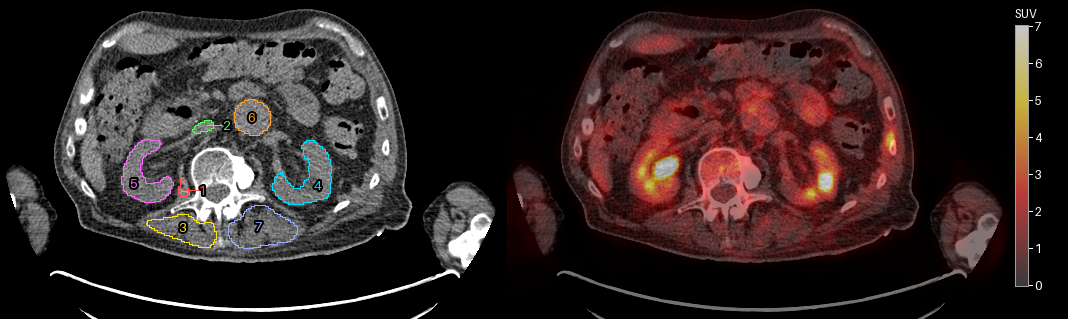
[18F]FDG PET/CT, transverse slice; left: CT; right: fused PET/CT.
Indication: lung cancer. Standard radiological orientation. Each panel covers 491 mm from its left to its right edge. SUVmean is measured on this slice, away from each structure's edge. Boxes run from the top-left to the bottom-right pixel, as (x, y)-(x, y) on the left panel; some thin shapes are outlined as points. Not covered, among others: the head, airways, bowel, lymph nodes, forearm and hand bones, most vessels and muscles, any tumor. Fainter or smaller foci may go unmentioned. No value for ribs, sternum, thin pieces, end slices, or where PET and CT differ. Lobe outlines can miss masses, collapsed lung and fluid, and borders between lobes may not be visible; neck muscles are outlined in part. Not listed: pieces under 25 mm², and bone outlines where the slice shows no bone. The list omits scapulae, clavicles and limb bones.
Abdominal level.
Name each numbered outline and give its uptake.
1: right psoas
2: inferior vena cava
3: right deep back muscles, SUVmean 0.8
4: left kidney, SUVmean 4.1
5: right kidney, SUVmean 3.0
6: aorta, SUVmean 2.1
7: left deep back muscles, SUVmean 1.0
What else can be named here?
Liver: (80, 116)-(105, 190) and (123, 34)-(177, 53)
Pancreas: (189, 100)-(200, 111)
Left psoas: (254, 172)-(262, 190)
Vertebrae (parts of two levels): (171, 148)-(262, 221) and (224, 208)-(234, 218) and (203, 209)-(210, 219); SUVmean 2.3
Right ribs: (81, 89)-(91, 102) and (75, 119)-(85, 133) and (66, 137)-(74, 155) and (81, 180)-(94, 196)
Left ribs: (377, 97)-(387, 118) and (383, 140)-(388, 153) and (371, 174)-(377, 187) and (335, 200)-(348, 210)
On PET there is increased uptake at (299, 189)-(308, 198) and (311, 171)-(325, 191), in or next to the left kidney (highest among them: peak above SUV 7, the top of the scale). Increased uptake in or close to the right kidney lies at (131, 165)-(138, 177) and (138, 156)-(171, 191); highest among them: peak above SUV 7, the top of the scale.
There is also increased uptake at (380, 133)-(386, 145) (peak SUV 5.2 in this picture).